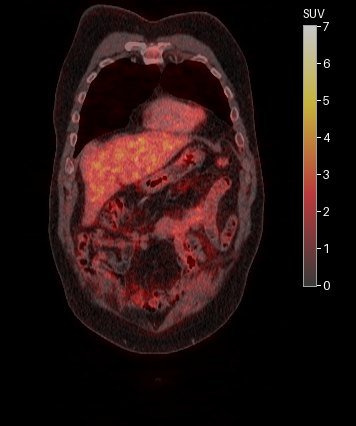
PET/CT with FDG, coronal view; PET fused with CT.
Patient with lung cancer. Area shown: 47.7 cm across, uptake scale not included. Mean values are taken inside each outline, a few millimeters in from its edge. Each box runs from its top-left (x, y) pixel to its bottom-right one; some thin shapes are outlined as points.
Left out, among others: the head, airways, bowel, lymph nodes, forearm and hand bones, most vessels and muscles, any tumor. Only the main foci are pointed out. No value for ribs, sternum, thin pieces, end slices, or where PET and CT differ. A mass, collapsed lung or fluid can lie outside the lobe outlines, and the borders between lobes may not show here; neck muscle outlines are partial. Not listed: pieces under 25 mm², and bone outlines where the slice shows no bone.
The plane lies in the front part of the trunk.
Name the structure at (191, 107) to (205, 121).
Myocardium.
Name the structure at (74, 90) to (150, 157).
Right middle lobe, SUVmean about 0.3.
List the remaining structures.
Right ribs: (100, 60) to (110, 67) and (87, 73) to (95, 82) and (79, 92) to (85, 100) and (72, 114) to (79, 121) and (70, 135) to (76, 145)
Right ventricle: (145, 96) to (195, 134); SUVmean about 1.6
Left ribs: (194, 56) to (205, 63) and (211, 69) to (219, 78) and (223, 88) to (231, 97) and (230, 109) to (237, 119) and (235, 133) to (242, 144)
Stomach: (141, 148) to (204, 192); SUVmean about 1.5
Left upper lobe: (161, 62) to (229, 123); SUVmean about 0.4
Sternum: (142, 43) to (162, 63)
Right upper lobe: (86, 60) to (158, 97); SUVmean about 0.3
Liver: (80, 131) to (191, 224); SUVmean about 2.6